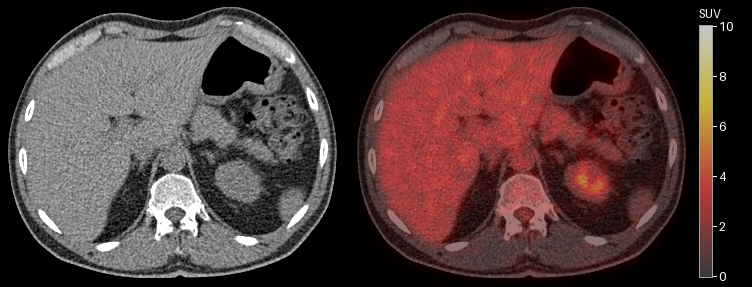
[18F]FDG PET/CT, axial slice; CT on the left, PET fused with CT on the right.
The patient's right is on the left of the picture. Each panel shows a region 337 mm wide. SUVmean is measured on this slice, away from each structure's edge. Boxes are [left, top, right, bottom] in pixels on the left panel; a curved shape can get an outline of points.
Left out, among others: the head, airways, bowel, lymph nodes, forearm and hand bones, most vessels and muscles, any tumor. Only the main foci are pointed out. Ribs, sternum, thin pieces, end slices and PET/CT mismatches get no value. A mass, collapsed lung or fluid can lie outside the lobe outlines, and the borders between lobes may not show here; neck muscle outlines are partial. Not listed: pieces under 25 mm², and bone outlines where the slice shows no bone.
The slice passes through the abdomen.
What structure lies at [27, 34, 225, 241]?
Liver, SUVmean about 2.9.
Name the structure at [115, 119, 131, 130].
Portal and splenic vein.
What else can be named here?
Vertebrae (parts of two levels): [149, 174, 200, 239] and [162, 226, 171, 233]; SUVmean about 2.2
Left ribs: [307, 88, 317, 108] and [321, 139, 326, 165] and [289, 205, 308, 225] and [198, 205, 207, 219] and [238, 237, 257, 244]
Stomach: [198, 35, 280, 104]; SUVmean about 0.8, well below the liver
Left adrenal gland: [201, 151, 214, 162]
Left deep back muscles: [186, 226, 249, 262]; SUVmean about 0.7
Right ribs: [25, 100, 34, 119] and [19, 148, 26, 173] and [38, 209, 60, 232] and [96, 242, 117, 250]
Spleen: [279, 189, 303, 218]
Pancreas: outline 202,105 217,109 234,126 236,139 260,140 271,151 271,158 258,158 237,142 219,145 208,136 195,135 192,120 196,108; SUVmean about 2.4, below the liver
Left kidney: [215, 160, 262, 201]; SUVmean about 3.4, above the liver
Inferior vena cava: [130, 139, 154, 159]; SUVmean about 2.3, below the liver
Right deep back muscles: [109, 231, 172, 264]; SUVmean about 0.6
Right adrenal gland: [130, 160, 146, 170]
Aorta: [161, 148, 186, 170]; SUVmean about 2.5, similar to the liver
On PET there is increased uptake at [228, 174, 237, 187] and [242, 182, 252, 191], in or next to the left kidney (highest among them: peak SUV 5.6 in this picture).